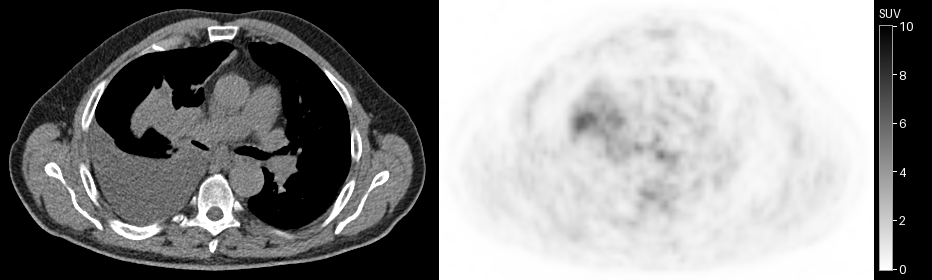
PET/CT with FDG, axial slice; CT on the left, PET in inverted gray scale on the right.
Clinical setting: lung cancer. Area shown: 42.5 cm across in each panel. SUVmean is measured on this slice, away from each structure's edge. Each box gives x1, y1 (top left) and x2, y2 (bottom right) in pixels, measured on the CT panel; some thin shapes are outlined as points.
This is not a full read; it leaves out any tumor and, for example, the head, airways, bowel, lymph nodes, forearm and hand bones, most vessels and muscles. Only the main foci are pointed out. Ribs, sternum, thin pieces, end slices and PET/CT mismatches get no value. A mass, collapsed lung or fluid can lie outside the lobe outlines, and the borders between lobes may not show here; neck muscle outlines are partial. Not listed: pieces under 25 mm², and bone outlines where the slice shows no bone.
The slice passes through the chest.
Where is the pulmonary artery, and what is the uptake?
At x1=202 y1=85 x2=279 y2=150 and x1=280 y1=160 x2=291 y2=175; mean SUV 1.6.
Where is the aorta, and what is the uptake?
At x1=229 y1=162 x2=264 y2=196 and x1=214 y1=76 x2=248 y2=109; mean SUV 1.5.
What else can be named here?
Sternum: x1=208 y1=26 x2=237 y2=40
Left scapula: outline 384,171 388,173 387,179 367,194 359,213 336,232 338,225 357,210 375,176
Right scapula: outline 49,163 58,166 78,206 97,220 102,228 83,215 74,206 67,187 58,178 46,172 45,166
Left paraspinal muscles: x1=220 y1=230 x2=262 y2=252; mean SUV 0.9
Vertebrae (parts of two levels): x1=180 y1=176 x2=239 y2=233 and x1=209 y1=239 x2=216 y2=250; mean SUV 2.6
Right paraspinal muscles: x1=169 y1=228 x2=208 y2=250; mean SUV 0.9
Right ribs: x1=152 y1=45 x2=162 y2=50 and outline 103,82 104,86 91,114 90,123 87,129 83,130 83,114 89,99 98,85 and x1=82 y1=167 x2=97 y2=204 and x1=172 y1=214 x2=182 y2=221 and x1=112 y1=222 x2=159 y2=238
Upper lobe of the left lung: x1=249 y1=44 x2=350 y2=186; mean SUV 0.6
Left ribs: x1=326 y1=71 x2=351 y2=106 and x1=351 y1=131 x2=361 y2=161 and outline 352,180 353,187 344,206 323,226 326,219 331,215 343,188 and x1=235 y1=202 x2=241 y2=211
Focal uptake in the chest, right of the midline, at x1=133 y1=103 x2=185 y2=153: SUV up to 6.2 here. Focal uptake in the chest, near the midline, next to the aorta, at x1=216 y1=150 x2=237 y2=161: SUV up to 5.4 here. There is a focus of increased uptake in the chest, right of the midline (SUV up to 4.2 here), at x1=195 y1=143 x2=203 y2=151.